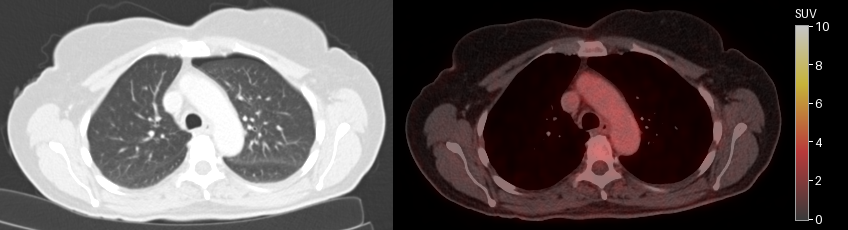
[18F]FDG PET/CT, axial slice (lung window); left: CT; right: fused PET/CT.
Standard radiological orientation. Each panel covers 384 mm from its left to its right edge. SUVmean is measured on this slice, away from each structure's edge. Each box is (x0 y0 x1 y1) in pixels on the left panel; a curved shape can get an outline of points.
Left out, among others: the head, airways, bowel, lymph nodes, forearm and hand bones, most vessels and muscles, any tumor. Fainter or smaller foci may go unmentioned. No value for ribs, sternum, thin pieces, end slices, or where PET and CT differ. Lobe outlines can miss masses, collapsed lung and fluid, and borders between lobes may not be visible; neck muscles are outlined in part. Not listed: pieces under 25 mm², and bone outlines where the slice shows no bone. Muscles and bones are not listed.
Thoracic level.
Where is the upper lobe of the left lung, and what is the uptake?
At (191 53 315 169); mean SUV 0.6.
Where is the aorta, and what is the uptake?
At (182 77 243 155); mean SUV 2.3.
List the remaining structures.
Upper lobe of the right lung: (87 54 190 184); mean SUV 0.6
Lower lobe of the left lung: (224 157 297 183); mean SUV 0.7
Lower lobe of the right lung: outline 184,156 183,161 157,183 137,189 121,186 133,177 150,173